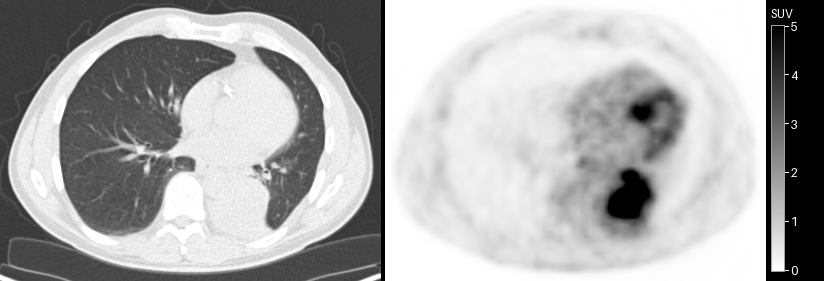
PET/CT with FDG, axial view (lung window); CT on the left, PET in inverted gray scale on the right.
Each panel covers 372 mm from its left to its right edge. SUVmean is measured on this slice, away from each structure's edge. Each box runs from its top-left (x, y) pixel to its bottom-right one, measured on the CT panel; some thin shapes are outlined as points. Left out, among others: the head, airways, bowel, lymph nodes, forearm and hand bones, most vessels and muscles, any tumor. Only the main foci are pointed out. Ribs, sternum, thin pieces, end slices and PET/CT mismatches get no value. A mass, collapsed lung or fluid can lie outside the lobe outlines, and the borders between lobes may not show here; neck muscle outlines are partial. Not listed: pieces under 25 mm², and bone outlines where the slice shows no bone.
Thoracic level.
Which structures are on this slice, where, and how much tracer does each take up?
Outlined structures:
- Left lower lobe: (266, 197) to (293, 230)
- Right lower lobe: (59, 103) to (191, 236); SUVmean 0.5
- Right middle lobe: (67, 35) to (235, 136); SUVmean 0.3
- Left upper lobe: (254, 46) to (324, 207); SUVmean 0.5
- Myocardium: (245, 94) to (297, 153); SUVmean 4.2
- Left atrium: (190, 129) to (256, 164); SUVmean 1.7
- Right atrium: (181, 78) to (215, 130); SUVmean 1.7
- Left ventricle: (234, 109) to (284, 145); SUVmean 2.5
- Right ventricle: (225, 65) to (283, 102); SUVmean 1.9
- Aorta: (204, 171) to (232, 197) and (214, 102) to (233, 124); SUVmean 1.8
- Left deep back muscles: (188, 237) to (230, 259); SUVmean 0.9
- Right deep back muscles: (137, 235) to (178, 258); SUVmean 0.7
- Left scapula: (317, 176) to (341, 206)
- Right scapula: (31, 171) to (46, 195)
- Sternum: (188, 24) to (227, 40)
- Vertebrae (parts of two levels): (165, 177) to (202, 219) and outline (198, 225) (202, 233) (191, 233) (182, 242) (171, 232) (157, 235) (165, 227) (185, 231) and (180, 246) to (185, 253); SUVmean 1.5
- Right ribs: (77, 52) to (96, 74) and (54, 97) to (64, 122) and (53, 157) to (63, 190) and (84, 228) to (116, 244)
- Left ribs: (273, 38) to (297, 61) and (319, 86) to (329, 107) and (325, 129) to (332, 153) and (310, 172) to (323, 202) and (248, 229) to (284, 247)
There is a focus of increased uptake in the chest, left of the midline, next to the aorta (peak above SUV 5, the top of the scale), at (219, 169) to (268, 225).